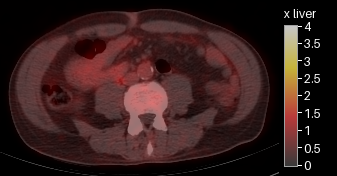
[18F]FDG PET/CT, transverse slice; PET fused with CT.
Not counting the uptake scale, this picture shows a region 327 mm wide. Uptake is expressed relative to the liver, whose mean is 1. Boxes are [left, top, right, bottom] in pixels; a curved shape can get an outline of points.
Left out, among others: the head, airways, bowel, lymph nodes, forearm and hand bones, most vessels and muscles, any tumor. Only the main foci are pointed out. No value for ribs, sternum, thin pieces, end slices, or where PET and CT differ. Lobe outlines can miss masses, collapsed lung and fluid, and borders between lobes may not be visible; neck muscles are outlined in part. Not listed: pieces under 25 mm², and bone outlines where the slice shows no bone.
Abdominal level.
Anatomy and uptake:
Right kidney: [76, 101, 83, 108]
Aorta: [137, 63, 152, 78]; about 0.8 x liver
IVC: [124, 73, 137, 83]
Left paraspinal muscles: [154, 123, 199, 155]; about 0.4 x liver
Right paraspinal muscles: [92, 130, 144, 159]; about 0.4 x liver
Left psoas muscle: [164, 76, 190, 113]; about 0.3 x liver
Right psoas muscle: [95, 83, 123, 118]; about 0.4 x liver
Vertebrae (parts of two levels): [124, 82, 166, 134] and [133, 123, 141, 133] and [153, 123, 159, 128] and [147, 144, 151, 153]